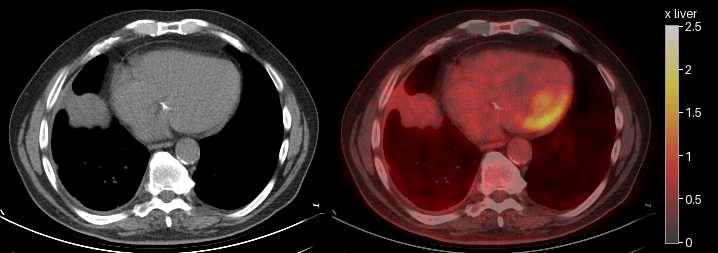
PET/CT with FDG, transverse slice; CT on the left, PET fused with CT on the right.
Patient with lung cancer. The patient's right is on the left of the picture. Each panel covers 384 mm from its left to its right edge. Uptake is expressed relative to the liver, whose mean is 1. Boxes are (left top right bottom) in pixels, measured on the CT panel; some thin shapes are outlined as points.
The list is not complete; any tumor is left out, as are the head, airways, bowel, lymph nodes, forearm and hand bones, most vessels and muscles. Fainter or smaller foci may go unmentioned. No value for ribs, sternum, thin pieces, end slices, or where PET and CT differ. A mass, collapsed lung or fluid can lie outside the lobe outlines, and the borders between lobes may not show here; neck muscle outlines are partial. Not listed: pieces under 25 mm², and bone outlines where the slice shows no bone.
Chest.
The left lower lobe is at (194 96 283 209), mean uptake 0.3 times the liver's. The right lower lobe is at (52 110 148 212), mean uptake 0.4 times the liver's. Right middle lobe: (73 55 104 94). The left upper lobe is at (235 50 277 112), mean uptake 0.1 times the liver's. Myocardium, outline 216,58 232,62 239,70 242,79 239,102 229,120 218,130 209,133 189,132 186,127 210,124 225,111 235,89 233,71 225,64 212,65 163,104 159,98 191,69, mean uptake 0.7 times the liver's. Left atrium (137 109 184 139): mean uptake 0.7 times the liver's. The right atrium is at (110 69 156 125), mean uptake 0.7 times the liver's. Left ventricle, (164 65 234 126), mean uptake 0.9 times the liver's. Right ventricle, (135 49 212 97), mean uptake 0.7 times the liver's. Aorta (175 138 200 163): mean uptake 0.6 times the liver's. Left deep back muscles, (172 212 212 228), mean uptake 0.4 times the liver's. Right deep back muscles (124 211 163 229): mean uptake 0.4 times the liver's. Sternum at (156 22 183 34). Vertebrae (parts of two levels) at (150 156 187 194) and (136 198 192 216) and (166 217 170 225). Right ribs: outline 60,75 64,76 63,81 53,104 49,107 47,106 48,98 and (40 121 46 148) and (43 160 56 190) and (130 205 137 212) and (77 211 124 223). The left ribs are at (267 67 281 90) and (283 108 290 129) and (279 141 287 162) and outline 271,182 273,183 270,190 255,207 243,215 228,216 248,206.